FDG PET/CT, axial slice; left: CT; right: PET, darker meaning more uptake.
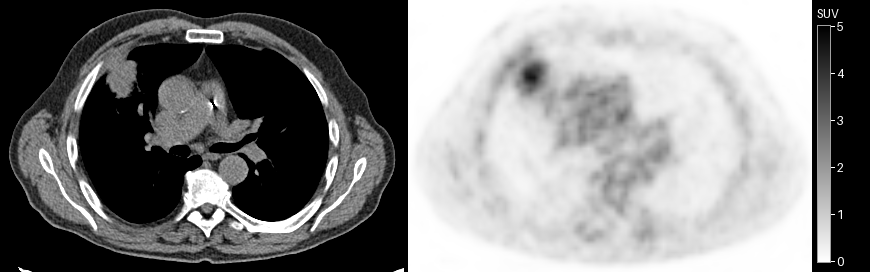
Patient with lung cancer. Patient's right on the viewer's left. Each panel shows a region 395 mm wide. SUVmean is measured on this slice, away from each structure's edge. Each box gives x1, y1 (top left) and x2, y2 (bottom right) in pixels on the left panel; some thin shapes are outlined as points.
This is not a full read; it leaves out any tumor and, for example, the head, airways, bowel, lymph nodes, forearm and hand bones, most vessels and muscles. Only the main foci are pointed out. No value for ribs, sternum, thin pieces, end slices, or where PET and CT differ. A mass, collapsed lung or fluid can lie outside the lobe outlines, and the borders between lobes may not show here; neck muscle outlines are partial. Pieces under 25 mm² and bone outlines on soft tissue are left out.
Chest.
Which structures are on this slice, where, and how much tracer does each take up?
Left lower lobe x1=233 y1=154 x2=323 y2=221: SUVmean 0.5. The right lower lobe is at x1=89 y1=154 x2=200 y2=222, SUVmean 0.5. The left upper lobe is at x1=207 y1=46 x2=328 y2=162, SUVmean 0.4. Right upper lobe x1=81 y1=45 x2=200 y2=170: SUVmean 0.5. Aorta x1=158 y1=77 x2=194 y2=111 and x1=218 y1=154 x2=248 y2=184: SUVmean 1.9. Pulmonary artery x1=159 y1=82 x2=229 y2=144 and x1=247 y1=145 x2=265 y2=161: SUVmean 2.0. Left deep back muscles, x1=213 y1=223 x2=248 y2=244, SUVmean 1.3. Right deep back muscles, x1=166 y1=225 x2=201 y2=245, SUVmean 1.4. The left scapula is at outline 361,158 365,160 365,167 360,177 341,201 325,213 313,228 320,213 348,189 353,180 355,164. The right scapula is at outline 41,149 49,155 54,172 65,193 91,216 95,227 64,196 55,177 43,167 39,158. The sternum is at x1=185 y1=29 x2=223 y2=42. The vertebrae (parts of two levels) are at x1=187 y1=169 x2=226 y2=207 and x1=213 y1=209 x2=223 y2=216 and x1=192 y1=213 x2=200 y2=217 and x1=187 y1=216 x2=223 y2=236 and x1=232 y1=222 x2=241 y2=228, SUVmean 1.6. Right ribs: outline 98,65 94,81 83,104 78,110 75,110 76,99 82,85 and x1=67 y1=137 x2=77 y2=168 and outline 81,182 86,183 91,188 100,203 101,212 108,219 99,215 89,200 85,198 and x1=175 y1=199 x2=190 y2=219. Left ribs at x1=306 y1=71 x2=326 y2=105 and x1=329 y1=122 x2=337 y2=145 and x1=326 y1=157 x2=335 y2=188 and outline 227,195 231,204 248,216 249,229 250,219 283,222 313,202 318,202 318,205 302,224 289,232 264,232 248,229 226,211 223,201.
A focus of increased uptake lies in the chest, right of the midline, next to the right upper lobe, at x1=114 y1=64 x2=133 y2=90; peak SUV 4.6 in this picture.